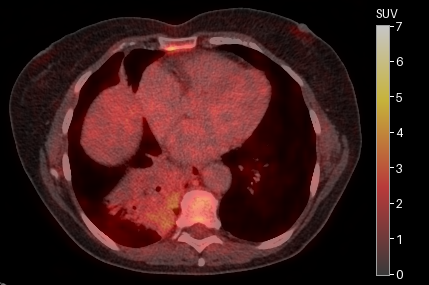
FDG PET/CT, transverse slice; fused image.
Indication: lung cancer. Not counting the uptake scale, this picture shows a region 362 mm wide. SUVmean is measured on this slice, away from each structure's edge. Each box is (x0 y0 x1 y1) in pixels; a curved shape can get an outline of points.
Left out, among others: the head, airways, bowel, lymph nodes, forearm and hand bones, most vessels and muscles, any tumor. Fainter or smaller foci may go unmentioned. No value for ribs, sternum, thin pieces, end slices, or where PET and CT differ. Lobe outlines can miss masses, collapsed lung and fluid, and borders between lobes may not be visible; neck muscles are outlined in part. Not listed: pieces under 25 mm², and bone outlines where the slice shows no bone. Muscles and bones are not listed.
Lower chest and upper abdomen.
Anatomy and uptake:
Liver: (83 83 139 162); SUVmean 2.0
Left lower lobe: (220 121 314 240); SUVmean 0.6
Right lower lobe: outline 69,138 76,141 83,153 97,165 99,176 107,186 107,191 98,200 106,211 100,217 113,218 118,213 116,220 126,221 135,227 136,233 142,232 147,244 132,246 117,242 92,222 83,210 72,182 and (152 138 159 153); SUVmean 0.6
Right middle lobe: outline 135,49 162,54 140,71 136,90 132,90 128,78 121,73 114,85 101,90 91,100 80,124 77,143 69,137 69,128 84,83 109,58 115,54 127,57 and (137 121 154 153) and (98 166 120 190) and (132 153 150 166); SUVmean 0.6
Left upper lobe: outline 225,44 253,49 279,66 299,86 310,122 282,123 249,139 271,108 272,83 264,70 234,51 226,50 223,48; SUVmean 0.5
Myocardium: outline 241,68 259,69 267,75 271,83 271,103 264,120 248,139 229,143 228,140 248,127 260,110 263,100 260,81 254,76 241,77 222,99 214,103 201,102 200,97 218,81; SUVmean 1.6
Left atrium: (174 120 227 162); SUVmean 1.7
Right atrium: (140 72 182 142); SUVmean 1.9
Left ventricle: (195 77 262 139); SUVmean 1.8
Right ventricle: (161 52 240 100); SUVmean 1.4
Aorta: (203 163 231 191); SUVmean 1.4